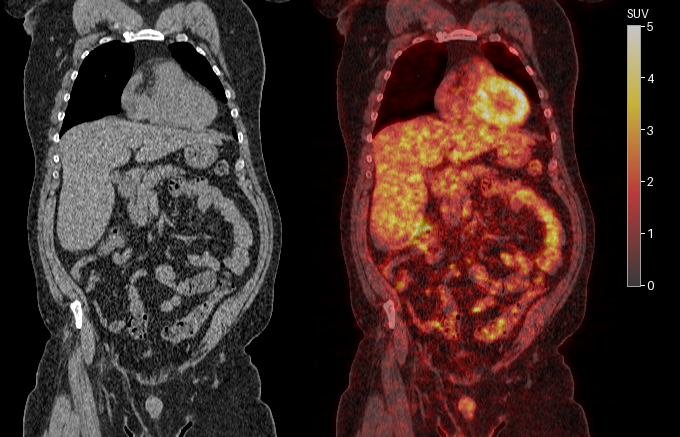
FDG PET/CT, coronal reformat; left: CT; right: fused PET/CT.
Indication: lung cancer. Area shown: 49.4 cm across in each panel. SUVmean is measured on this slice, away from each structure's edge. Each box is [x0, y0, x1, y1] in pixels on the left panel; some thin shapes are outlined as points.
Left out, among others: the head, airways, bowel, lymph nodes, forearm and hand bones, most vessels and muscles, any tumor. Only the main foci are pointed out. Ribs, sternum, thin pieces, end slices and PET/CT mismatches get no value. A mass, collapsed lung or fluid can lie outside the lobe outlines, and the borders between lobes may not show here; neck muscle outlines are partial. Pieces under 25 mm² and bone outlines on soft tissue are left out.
The plane lies in the middle of the trunk.
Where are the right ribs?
At [100, 38, 111, 44] and [82, 51, 88, 57] and [71, 71, 76, 80] and [65, 94, 69, 100] and [58, 113, 64, 119] and [53, 135, 58, 142] and [53, 156, 58, 162] and [53, 171, 58, 177].
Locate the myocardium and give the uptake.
At [168, 83, 217, 127]; SUVmean 3.6.
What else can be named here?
Gallbladder: [110, 171, 121, 183]; SUVmean 1.4
Right ilium: [70, 300, 81, 327]; SUVmean 1.1
Right middle lobe: [63, 79, 128, 121]; SUVmean 0.4
Right upper lobe: [72, 41, 132, 89]; SUVmean 0.5
Portal and splenic vein: [131, 144, 139, 149]
Right ventricle: [144, 62, 189, 125]; SUVmean 2.3
Liver: [56, 118, 204, 250]; SUVmean 2.6 away from the focus
Pancreas: outline 164,165 182,169 184,172 161,177 148,191 147,215 143,224 133,222 127,209 132,193 136,194 136,188 147,171 150,171 153,167 163,167; SUVmean 1.9
Right atrium: [120, 75, 144, 121]; SUVmean 1.7
Sternum: [132, 30, 162, 40]
Left upper lobe: outline 173,43 187,43 197,54 203,56 217,77 224,92 225,100 216,97 208,87 199,82 177,61 169,48 169,45 and [232, 129, 236, 140]; SUVmean 0.5
Stomach: [183, 143, 217, 168]; SUVmean 2.1
Right lower lobe: outline 63,122 81,123 77,123 76,125 72,125 71,127 66,128 60,136 60,131
Left ribs: [196, 47, 203, 55] and [212, 66, 218, 74] and [225, 90, 229, 97] and [230, 109, 236, 117] and [237, 133, 241, 142] and [242, 161, 243, 166]
Right iliopsoas: [80, 324, 93, 361]; SUVmean 0.9
Left ventricle: [183, 92, 213, 123]; SUVmean 3.1
Focal uptake at the edge of the liver, at [101, 223, 107, 233]: peak SUV 4.8 in this picture.